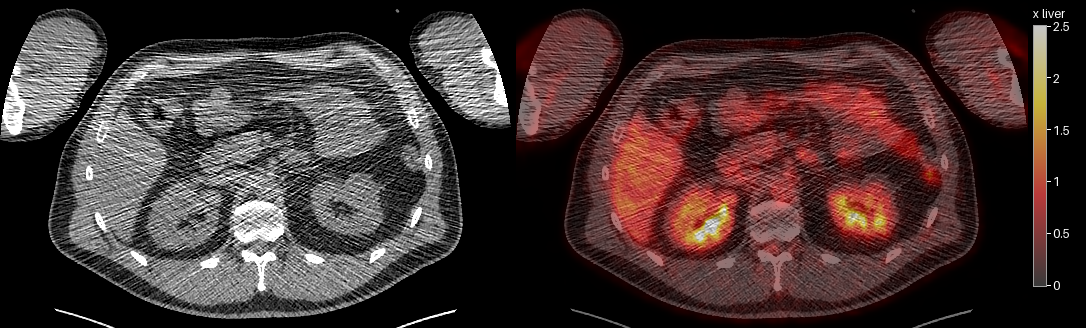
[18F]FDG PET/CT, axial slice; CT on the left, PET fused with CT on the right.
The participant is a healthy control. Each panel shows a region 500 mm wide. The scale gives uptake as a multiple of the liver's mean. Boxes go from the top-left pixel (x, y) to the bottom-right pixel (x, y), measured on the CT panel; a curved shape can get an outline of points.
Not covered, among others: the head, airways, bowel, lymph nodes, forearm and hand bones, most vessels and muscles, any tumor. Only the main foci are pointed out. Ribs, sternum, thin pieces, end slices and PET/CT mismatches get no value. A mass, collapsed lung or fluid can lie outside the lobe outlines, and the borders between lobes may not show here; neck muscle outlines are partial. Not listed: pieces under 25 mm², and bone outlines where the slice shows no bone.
Abdomen.
[{"structure": "left kidney", "location": "(312, 174) to (381, 234)", "uptake": "mean uptake 1.1 times the liver's"}, {"structure": "right kidney", "location": "(149, 183) to (220, 250)", "uptake": "mean uptake 1.3 times the liver's"}, {"structure": "liver", "location": "(95, 106) to (168, 243)", "uptake": "here 1.0 times the whole liver's mean"}, {"structure": "pancreas", "location": "(216, 134) to (257, 164)", "uptake": "mean uptake 0.6 times the liver's"}, {"structure": "aorta", "location": "(252, 174) to (277, 197)", "uptake": "mean uptake 0.6 times the liver's"}, {"structure": "inferior vena cava", "location": "(218, 169) to (241, 185)", "uptake": "mean uptake 0.7 times the liver's"}, {"structure": "left deep back muscles", "location": "(268, 256) to (359, 297)", "uptake": "mean uptake 0.2 times the liver's"}, {"structure": "right deep back muscles", "location": "(158, 263) to (256, 300)", "uptake": "mean uptake 0.2 times the liver's"}, {"structure": "right humerus", "location": "(3, 81) to (25, 133)", "uptake": "mean uptake 0.2 times the liver's"}, {"structure": "vertebrae (parts of two levels)", "location": "(237, 201) to (271, 211) and (234, 223) to (282, 242) and outline (268, 252) (273, 253) (274, 259) (263, 264) (263, 289) (258, 289) (260, 275) (257, 263) (254, 260) (244, 259) (244, 256) (246, 253) (262, 256)"}, {"structure": "right ribs", "location": "(97, 127) to (105, 142) and (86, 167) to (91, 180) and (95, 213) to (106, 231) and (132, 252) to (146, 265) and (203, 258) to (219, 266)"}, {"structure": "left ribs", "location": "(408, 110) to (419, 128) and (426, 155) to (431, 168) and (411, 207) to (420, 226) and (369, 249) to (384, 262) and (304, 255) to (322, 262)"}]
Increased uptake in or close to the left kidney lies at (332, 213) to (348, 224); peak over 2.5 x liver, where the scale ends. On PET there is increased uptake at (178, 206) to (210, 241), in or next to the right kidney (peak over 2.5 x liver, where the scale ends).